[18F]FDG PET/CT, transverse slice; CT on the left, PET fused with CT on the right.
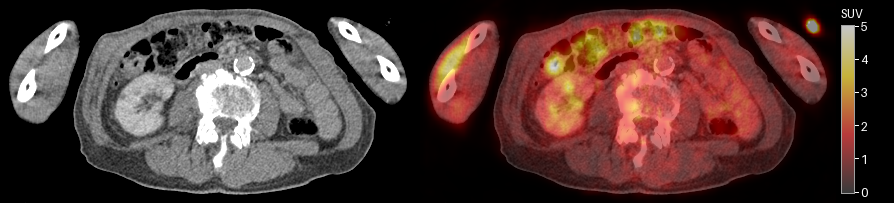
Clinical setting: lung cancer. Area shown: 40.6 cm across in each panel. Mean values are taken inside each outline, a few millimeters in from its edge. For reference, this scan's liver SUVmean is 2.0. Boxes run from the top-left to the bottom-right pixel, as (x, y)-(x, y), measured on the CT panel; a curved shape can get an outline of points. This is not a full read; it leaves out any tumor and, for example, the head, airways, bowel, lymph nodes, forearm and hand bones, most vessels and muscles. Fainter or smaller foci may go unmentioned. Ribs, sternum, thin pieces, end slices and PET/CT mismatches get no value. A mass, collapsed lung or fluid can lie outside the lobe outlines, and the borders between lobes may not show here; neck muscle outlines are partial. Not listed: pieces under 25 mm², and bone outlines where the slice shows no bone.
Abdominal level.
Outlined structures:
- Right kidney: (114, 73)-(174, 135); mean SUV 2.3, above the liver
- Aorta: (233, 55)-(254, 74); mean SUV 1.8, similar to the liver
- IVC: (199, 64)-(220, 72)
- Left paraspinal muscles: (227, 142)-(290, 183); mean SUV 1.1
- Right paraspinal muscles: (148, 138)-(212, 180); mean SUV 0.8
- Left psoas muscle: (259, 89)-(278, 132); mean SUV 1.2
- Right psoas muscle: (170, 85)-(194, 123); mean SUV 1.1
- Vertebrae (parts of two levels): (196, 70)-(258, 144) and (205, 130)-(217, 141) and (231, 135)-(241, 146) and (221, 135)-(226, 151) and (213, 152)-(223, 166); mean SUV 1.9
Increased uptake in or close to the right kidney lies at (129, 59)-(139, 71); peak above the display maximum of SUV 5.
There is a focus of increased uptake in or next to an elbow, forearm or hand (SUV up to 4.3 here), at (24, 55)-(35, 72).
There is also increased uptake at (387, 20)-(397, 32) (peak above the display maximum of SUV 5), outside the named organs.